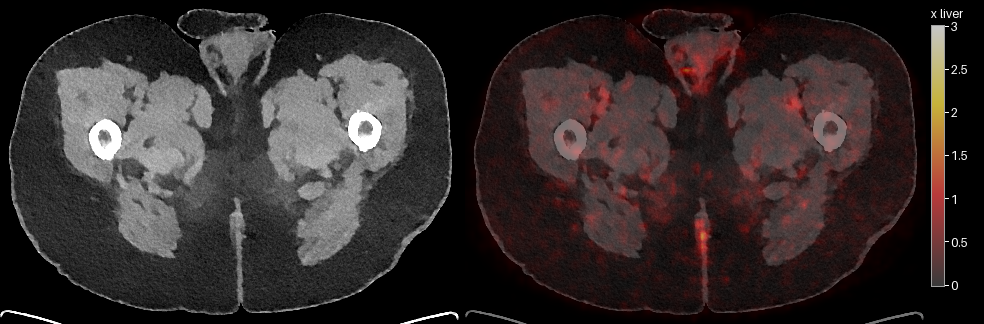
18F-FDG PET/CT, axial view; left: CT; right: fused PET/CT.
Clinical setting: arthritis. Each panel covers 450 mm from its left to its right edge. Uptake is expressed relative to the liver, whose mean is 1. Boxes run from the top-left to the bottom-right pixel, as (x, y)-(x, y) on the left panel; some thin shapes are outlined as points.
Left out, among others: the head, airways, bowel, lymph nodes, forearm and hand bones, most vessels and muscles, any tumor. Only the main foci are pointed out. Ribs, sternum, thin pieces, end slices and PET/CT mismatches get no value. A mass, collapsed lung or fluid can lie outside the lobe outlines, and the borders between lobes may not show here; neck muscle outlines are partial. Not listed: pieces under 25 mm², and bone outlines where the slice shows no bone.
Level of the upper thighs, below the pelvic bones.
Left gluteus maximus (304, 170)-(363, 257): mean uptake 0.2 times the liver's. Right gluteus maximus, (116, 181)-(175, 248), mean uptake 0.2 times the liver's. Left femur (348, 111)-(381, 150): mean uptake 0.2 times the liver's. Right femur (88, 118)-(121, 159): mean uptake 0.2 times the liver's.